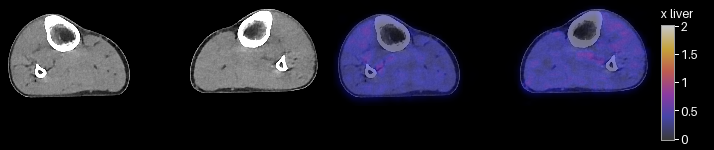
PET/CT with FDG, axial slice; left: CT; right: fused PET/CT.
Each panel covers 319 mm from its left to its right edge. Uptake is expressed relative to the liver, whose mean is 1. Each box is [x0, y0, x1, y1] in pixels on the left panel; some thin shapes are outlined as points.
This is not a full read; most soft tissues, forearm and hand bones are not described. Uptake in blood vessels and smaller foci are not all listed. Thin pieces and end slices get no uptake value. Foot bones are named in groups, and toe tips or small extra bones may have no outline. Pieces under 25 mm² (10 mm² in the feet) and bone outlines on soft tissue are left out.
Lower legs.
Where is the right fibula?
At [35, 64, 46, 77].
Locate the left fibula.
At [276, 55, 287, 71].
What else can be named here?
Right tibia: [44, 15, 80, 51]; mean uptake 0.1 times the liver's
Left tibia: [237, 10, 273, 48]; mean uptake 0.1 times the liver's